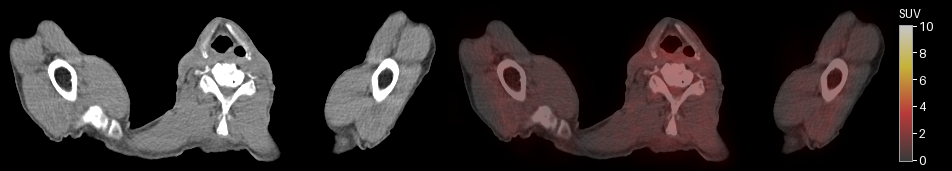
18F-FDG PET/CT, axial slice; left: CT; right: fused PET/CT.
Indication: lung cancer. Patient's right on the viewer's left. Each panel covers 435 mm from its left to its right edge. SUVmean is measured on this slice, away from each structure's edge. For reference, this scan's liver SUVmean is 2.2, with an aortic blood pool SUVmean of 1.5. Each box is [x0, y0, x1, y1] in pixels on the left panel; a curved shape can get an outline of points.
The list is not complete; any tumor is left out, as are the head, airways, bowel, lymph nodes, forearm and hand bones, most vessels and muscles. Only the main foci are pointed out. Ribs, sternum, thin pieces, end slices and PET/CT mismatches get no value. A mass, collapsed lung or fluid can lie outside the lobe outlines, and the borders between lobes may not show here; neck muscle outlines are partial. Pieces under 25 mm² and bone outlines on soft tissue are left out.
The slice passes through the middle of the neck.
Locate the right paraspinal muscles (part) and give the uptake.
At [191, 107, 213, 130]; mean SUV 0.9.
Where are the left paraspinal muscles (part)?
At [231, 113, 245, 132].
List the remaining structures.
Cervical vertebrae (parts of three levels): [213, 64, 242, 83] and [196, 67, 209, 74] and [213, 71, 242, 86] and outline 203,75 215,82 225,98 232,98 246,82 253,81 255,90 252,94 237,95 227,112 223,112 222,101 213,92 205,92 200,86 and [217, 118, 227, 134]; mean SUV 1.6
Left humerus: [372, 57, 398, 100]; mean SUV 1.1
Right humerus: [48, 58, 76, 100]; mean SUV 0.9
Right clavicle: [110, 122, 117, 132]
Right scapula: [83, 107, 106, 127]